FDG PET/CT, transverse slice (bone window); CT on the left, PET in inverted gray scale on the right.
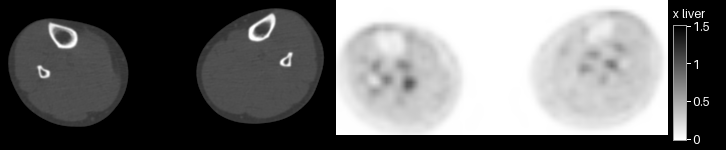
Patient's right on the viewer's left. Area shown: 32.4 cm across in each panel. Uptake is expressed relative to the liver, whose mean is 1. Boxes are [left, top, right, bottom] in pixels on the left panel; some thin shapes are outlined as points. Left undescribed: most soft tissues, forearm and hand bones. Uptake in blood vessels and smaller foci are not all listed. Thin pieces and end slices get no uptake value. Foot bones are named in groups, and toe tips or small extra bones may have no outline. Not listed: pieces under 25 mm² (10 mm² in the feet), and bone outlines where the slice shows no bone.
Lower legs.
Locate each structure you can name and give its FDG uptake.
| Structure | Location | Uptake |
|---|---|---|
| left fibula | [279, 51, 292, 67] | - |
| right fibula | [37, 65, 50, 78] | - |
| left tibia | [247, 13, 276, 42] | mean uptake 0.1 times the liver's |
| right tibia | [47, 22, 78, 49] | mean uptake 0.2 times the liver's |